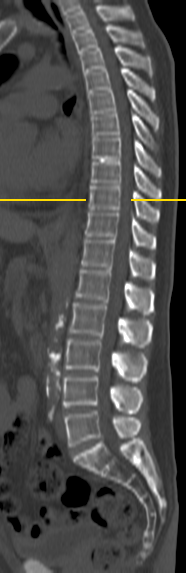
Sagittal CT along the spine; the yellow line, broken over the vertebra, marks the level of the next picture.
The line crosses the T10 vertebral body.
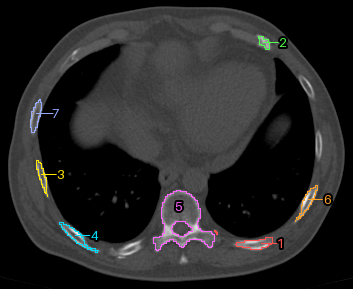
Transverse CT slice, bone window.
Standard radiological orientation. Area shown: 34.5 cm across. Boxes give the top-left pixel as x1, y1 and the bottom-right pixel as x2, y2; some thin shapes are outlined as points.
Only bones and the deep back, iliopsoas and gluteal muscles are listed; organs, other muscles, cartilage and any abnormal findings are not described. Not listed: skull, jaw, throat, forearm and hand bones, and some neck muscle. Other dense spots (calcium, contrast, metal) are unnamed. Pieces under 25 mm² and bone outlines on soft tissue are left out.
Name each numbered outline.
1: left 10th rib
2: left 6th rib
3: right 8th rib
4: right 9th rib
5: T10 vertebra
6: left 9th rib
7: right 7th rib
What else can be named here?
Left 7th rib: x1=298 y1=74 x2=314 y2=96
Left 8th rib: x1=316 y1=130 x2=321 y2=158
Right 6th rib: x1=64 y1=48 x2=80 y2=66
Right 10th rib: x1=110 y1=242 x2=140 y2=258
Left deep back muscles: x1=188 y1=244 x2=240 y2=264
Right deep back muscles: x1=130 y1=245 x2=178 y2=266